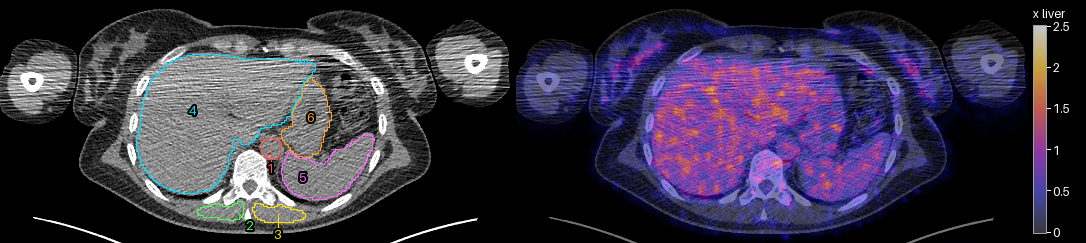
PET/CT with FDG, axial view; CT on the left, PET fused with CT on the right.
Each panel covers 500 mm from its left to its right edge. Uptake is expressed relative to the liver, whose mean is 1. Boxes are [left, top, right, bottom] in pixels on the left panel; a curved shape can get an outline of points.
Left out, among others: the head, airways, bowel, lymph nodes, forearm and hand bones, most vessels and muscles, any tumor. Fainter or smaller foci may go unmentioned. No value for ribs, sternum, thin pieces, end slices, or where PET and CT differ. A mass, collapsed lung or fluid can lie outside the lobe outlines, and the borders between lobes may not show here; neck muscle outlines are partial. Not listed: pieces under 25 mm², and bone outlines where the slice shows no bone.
The slice passes through the abdomen.
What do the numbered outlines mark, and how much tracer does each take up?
1: aorta, mean uptake 0.9 times the liver's
2: right deep back muscles, mean uptake 0.2 times the liver's
3: left deep back muscles, mean uptake 0.2 times the liver's
4: liver, here 1.0 times the whole liver's mean
5: spleen, mean uptake 0.8 times the liver's
6: stomach, mean uptake 0.8 times the liver's
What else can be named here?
Left lower lobe: [282, 189, 304, 202]
Right lower lobe: [181, 194, 206, 197]
Inferior vena cava: [233, 140, 240, 147]
Left humerus: [464, 54, 487, 73]; mean uptake 0.2 times the liver's
Right humerus: [20, 72, 43, 91]; mean uptake 0.3 times the liver's
Vertebrae (parts of two levels): [223, 150, 274, 205] and [244, 210, 250, 219]; mean uptake 0.8 times the liver's
Right ribs: [161, 47, 182, 62] and [137, 76, 148, 94] and [129, 113, 136, 131] and [127, 144, 136, 163] and [146, 180, 166, 199] and [203, 191, 224, 202]
Left ribs: [340, 52, 354, 65] and [371, 78, 382, 92] and [380, 115, 385, 134] and [369, 150, 379, 171] and [267, 181, 294, 205] and [323, 195, 350, 209]